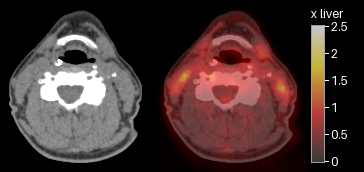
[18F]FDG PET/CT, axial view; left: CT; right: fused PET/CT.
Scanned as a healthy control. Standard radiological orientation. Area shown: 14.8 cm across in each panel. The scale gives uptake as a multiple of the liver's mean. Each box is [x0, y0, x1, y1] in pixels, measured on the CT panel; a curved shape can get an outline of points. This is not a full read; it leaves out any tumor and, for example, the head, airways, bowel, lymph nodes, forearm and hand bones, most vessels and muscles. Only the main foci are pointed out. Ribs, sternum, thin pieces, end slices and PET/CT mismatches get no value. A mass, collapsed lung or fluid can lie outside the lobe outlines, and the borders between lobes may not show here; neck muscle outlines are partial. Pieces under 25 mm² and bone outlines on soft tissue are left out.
Level of the middle cervical spine.
Cervical vertebrae (parts of two levels), [39, 71, 104, 104] and [61, 101, 76, 107], mean uptake 0.7 times the liver's.
There is a focus of increased uptake in the middle of the neck, far right of the midline (peak uptake 1.6 times the liver's mean), at [26, 74, 32, 80].